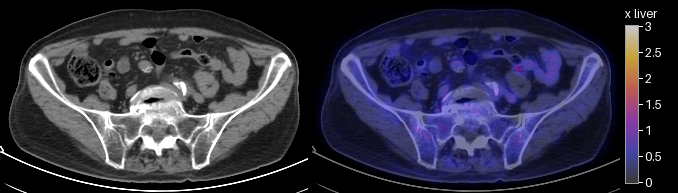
18F-FDG PET/CT, axial slice; CT on the left, PET fused with CT on the right.
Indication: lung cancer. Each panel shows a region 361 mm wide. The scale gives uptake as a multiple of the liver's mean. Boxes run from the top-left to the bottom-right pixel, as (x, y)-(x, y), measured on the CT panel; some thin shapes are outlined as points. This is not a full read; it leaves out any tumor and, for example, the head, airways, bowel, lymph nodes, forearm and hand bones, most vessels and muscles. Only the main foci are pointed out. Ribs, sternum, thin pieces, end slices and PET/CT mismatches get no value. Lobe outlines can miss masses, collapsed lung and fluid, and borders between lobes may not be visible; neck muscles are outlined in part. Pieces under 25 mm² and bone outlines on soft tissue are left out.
The slice passes through the pelvis.
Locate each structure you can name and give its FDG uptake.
Left iliac artery: (173, 79)-(200, 99). Right iliac artery: (138, 58)-(149, 71). Left iliac vein: (177, 91)-(185, 99) and (163, 82)-(172, 88). Right iliac vein at (126, 85)-(136, 96). The left deep back muscles are at (162, 150)-(188, 171), mean uptake 0.5 times the liver's. The right deep back muscles are at (126, 151)-(153, 171), mean uptake 0.5 times the liver's. Right gluteus maximus at (82, 150)-(92, 156). The left gluteus medius is at outline (284, 79) (289, 81) (290, 86) (276, 113) (230, 150) (217, 154) (216, 147) (232, 123) (264, 101), mean uptake 0.3 times the liver's. Right gluteus medius, outline (31, 81) (92, 129) (100, 144) (99, 151) (91, 150) (45, 114) (32, 95) (29, 86), mean uptake 0.3 times the liver's. Left iliacus, outline (264, 74) (260, 91) (250, 100) (226, 110) (215, 110) (215, 105) (227, 96) (253, 90), mean uptake 0.3 times the liver's. Left psoas (194, 72)-(217, 96): mean uptake 0.2 times the liver's. The right iliopsoas is at (68, 81)-(115, 109), mean uptake 0.4 times the liver's. Left ilium outline (279, 53) (283, 53) (290, 64) (276, 84) (261, 99) (235, 115) (224, 126) (210, 151) (207, 164) (194, 168) (192, 145) (198, 135) (209, 126) (210, 115) (232, 111) (253, 99) (264, 86) (272, 59): mean uptake 0.6 times the liver's. Right ilium outline (38, 54) (45, 57) (58, 89) (69, 101) (89, 110) (107, 112) (107, 123) (114, 134) (120, 137) (124, 147) (122, 168) (106, 162) (101, 140) (86, 117) (57, 98) (32, 74) (29, 63): mean uptake 0.6 times the liver's. Sacrum, (108, 101)-(209, 155), mean uptake 0.6 times the liver's. Vertebra at (137, 87)-(161, 95).